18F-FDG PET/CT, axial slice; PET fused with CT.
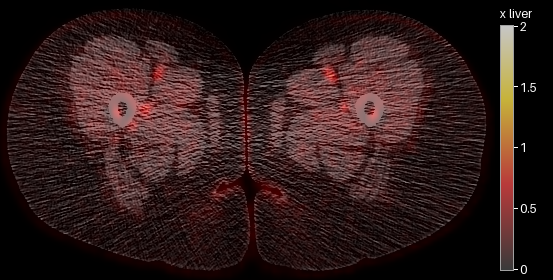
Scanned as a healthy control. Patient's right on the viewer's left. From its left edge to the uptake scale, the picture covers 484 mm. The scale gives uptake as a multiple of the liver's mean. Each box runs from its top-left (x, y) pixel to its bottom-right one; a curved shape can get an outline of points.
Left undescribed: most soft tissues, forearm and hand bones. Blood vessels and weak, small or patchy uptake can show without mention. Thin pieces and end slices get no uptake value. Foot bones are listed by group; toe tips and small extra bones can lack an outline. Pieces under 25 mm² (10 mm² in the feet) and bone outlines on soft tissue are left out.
Thigh level.
[{"structure": "right gluteus maximus", "location": "(121, 185) to (139, 201)"}, {"structure": "left femur", "location": "(355, 92) to (383, 126)", "uptake": "mean uptake 0.3 times the liver's"}, {"structure": "right femur", "location": "(108, 92) to (136, 126)", "uptake": "mean uptake 0.3 times the liver's"}]